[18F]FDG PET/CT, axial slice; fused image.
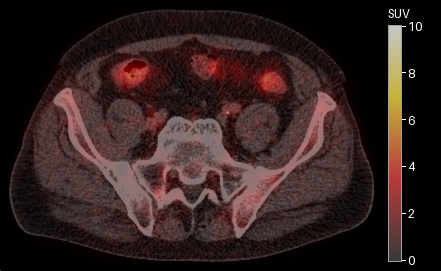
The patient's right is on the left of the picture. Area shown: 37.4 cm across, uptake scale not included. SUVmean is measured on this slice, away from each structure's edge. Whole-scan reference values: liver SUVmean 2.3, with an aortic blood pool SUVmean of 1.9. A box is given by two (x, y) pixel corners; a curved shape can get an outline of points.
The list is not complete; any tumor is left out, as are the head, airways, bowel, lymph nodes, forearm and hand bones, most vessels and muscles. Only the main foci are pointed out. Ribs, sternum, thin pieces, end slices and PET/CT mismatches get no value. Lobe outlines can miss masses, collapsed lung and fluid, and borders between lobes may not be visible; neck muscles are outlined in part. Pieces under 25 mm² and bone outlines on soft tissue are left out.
Pelvic level.
Left iliac artery at (228, 103)-(239, 114). Right iliac artery: (146, 118)-(154, 126). The left iliac vein is at (217, 112)-(227, 125). Right iliac vein at (150, 120)-(157, 129). The left paraspinal muscles are at (198, 207)-(228, 239), mean SUV 0.6. Right paraspinal muscles, (157, 206)-(187, 239), mean SUV 0.7. The left gluteus maximus is at (254, 209)-(322, 237), mean SUV 0.4. Right gluteus maximus (47, 201)-(131, 240): mean SUV 0.5. Left gluteus medius (264, 124)-(350, 211): mean SUV 0.6. The right gluteus medius is at (35, 120)-(120, 208), mean SUV 0.6. The left gluteus minimus is at (325, 115)-(331, 139). The right gluteus minimus is at outline (54, 110) (62, 112) (66, 134) (93, 168) (80, 165) (61, 149) (52, 125), mean SUV 0.8. Left iliacus muscle, (263, 96)-(317, 165), mean SUV 0.7. The left psoas muscle is at (237, 104)-(276, 149), mean SUV 0.7. The right iliopsoas muscle is at (77, 95)-(143, 159), mean SUV 0.7. Left iliac bone outline (318, 92) (327, 93) (336, 104) (322, 120) (322, 143) (316, 152) (294, 166) (273, 187) (256, 210) (250, 225) (239, 237) (235, 236) (232, 203) (248, 188) (252, 169) (258, 166) (276, 169) (287, 163) (297, 151) (317, 114): mean SUV 1.4. The right iliac bone is at outline (63, 89) (71, 90) (91, 142) (107, 158) (127, 161) (137, 185) (150, 198) (153, 215) (150, 236) (129, 217) (126, 204) (114, 186) (69, 137) (66, 112) (54, 100), mean SUV 1.0. The sacrum is at (132, 130)-(251, 210), mean SUV 0.8.
There is also increased uptake at (127, 71)-(141, 78) and (265, 76)-(272, 82) (brightest of these: SUV up to 4.7 here), outside the named organs.